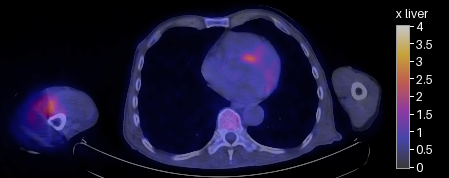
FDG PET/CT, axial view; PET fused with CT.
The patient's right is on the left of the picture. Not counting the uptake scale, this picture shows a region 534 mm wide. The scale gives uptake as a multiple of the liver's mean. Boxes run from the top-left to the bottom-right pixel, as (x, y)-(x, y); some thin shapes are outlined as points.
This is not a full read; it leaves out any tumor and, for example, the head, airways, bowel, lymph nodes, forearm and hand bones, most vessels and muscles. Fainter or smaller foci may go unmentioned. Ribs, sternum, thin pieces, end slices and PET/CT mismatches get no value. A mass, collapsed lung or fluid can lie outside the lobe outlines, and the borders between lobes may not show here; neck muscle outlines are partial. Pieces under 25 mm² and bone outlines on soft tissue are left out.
Chest.
Left lower lobe (248, 58)-(317, 147): mean uptake 0.2 times the liver's. Right lower lobe (138, 80)-(228, 153): mean uptake 0.2 times the liver's. Right middle lobe (141, 27)-(224, 86): mean uptake 0.2 times the liver's. Left upper lobe outline (255, 19) (267, 20) (284, 34) (292, 37) (305, 57) (297, 59) (292, 67) (282, 74) (282, 58) (269, 38) (258, 31) (233, 28): mean uptake 0.2 times the liver's. Myocardium outline (260, 44) (273, 47) (278, 55) (277, 74) (270, 86) (264, 83) (270, 69) (270, 58) (266, 53) (262, 53) (253, 62) (242, 59): peak uptake 2.6 times the liver's mean. Left atrium, (222, 75)-(263, 100), mean uptake 0.7 times the liver's. The right atrium is at (201, 50)-(226, 90), mean uptake 0.7 times the liver's. Left ventricle (240, 54)-(269, 83): mean uptake 0.7 times the liver's. Right ventricle, (222, 33)-(260, 57), mean uptake 0.6 times the liver's. Aorta, (243, 105)-(264, 126), mean uptake 0.7 times the liver's. Left deep back muscles (233, 148)-(269, 163): mean uptake 0.5 times the liver's. The right deep back muscles are at (197, 149)-(227, 165), mean uptake 0.5 times the liver's. Left humerus (351, 82)-(366, 99): mean uptake 0.2 times the liver's. The right humerus is at (49, 113)-(65, 129), mean uptake 0.8 times the liver's. Sternum at (205, 18)-(229, 27). The vertebrae (parts of two levels) are at (209, 109)-(252, 153) and (228, 150)-(232, 159), mean uptake 1.2 times the liver's. The right ribs are at (138, 57)-(143, 70) and (136, 79)-(140, 90) and (133, 97)-(137, 107) and (134, 114)-(138, 126) and (205, 132)-(218, 149) and (142, 139)-(153, 152) and (174, 148)-(203, 159). Left ribs at (301, 45)-(308, 56) and (312, 67)-(317, 78) and (317, 87)-(322, 99) and (316, 108)-(320, 121) and outline (244, 131) (258, 144) (279, 149) (283, 152) (278, 153) (254, 148) (244, 137) and (302, 134)-(311, 147).
Focal uptake in the right arm or shoulder, at (30, 95)-(58, 121): peak uptake 2.3 times the liver's mean.